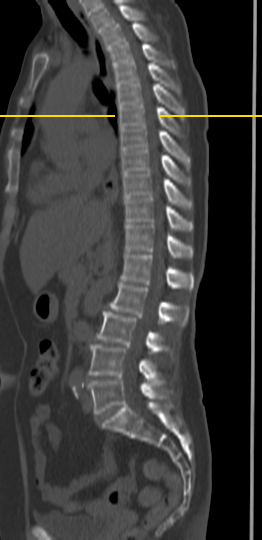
Sagittal CT along the spine; the yellow line, broken over the vertebra, marks the level of the next picture.
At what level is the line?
Level: T7.
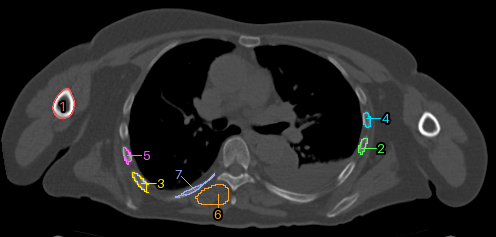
CT, axial slice, bone window.
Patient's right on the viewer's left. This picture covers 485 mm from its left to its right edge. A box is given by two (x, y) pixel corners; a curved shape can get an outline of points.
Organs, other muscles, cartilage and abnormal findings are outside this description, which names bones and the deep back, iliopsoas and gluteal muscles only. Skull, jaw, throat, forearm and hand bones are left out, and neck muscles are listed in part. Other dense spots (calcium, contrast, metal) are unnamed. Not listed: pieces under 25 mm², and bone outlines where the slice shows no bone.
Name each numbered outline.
1: right humerus
2: left 6th rib
3: right 7th rib
4: left 5th rib
5: right 6th rib
6: right deep back muscles
7: right 8th rib
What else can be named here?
Part of T6: (231, 196)-(236, 203)
T7 vertebra: (223, 138)-(250, 169) and (217, 172)-(254, 189)
Left 3rd rib: (329, 58)-(347, 77)
Left 4th rib: (355, 88)-(365, 103)
Left 7th rib: (337, 162)-(353, 184)
Left 8th rib: outline (263, 182) (289, 192) (314, 195) (314, 197) (307, 201) (291, 200) (270, 191)
Right 3rd rib: (149, 44)-(176, 67)
Right 4th rib: (123, 95)-(133, 114)
Right 5th rib: (120, 124)-(126, 138)
Sternum: (239, 35)-(259, 46)
Left humerus: (418, 111)-(440, 137)
Left scapula: (328, 193)-(357, 216)
Right scapula: (128, 200)-(133, 206)
Left deep back muscles: (240, 185)-(274, 206)